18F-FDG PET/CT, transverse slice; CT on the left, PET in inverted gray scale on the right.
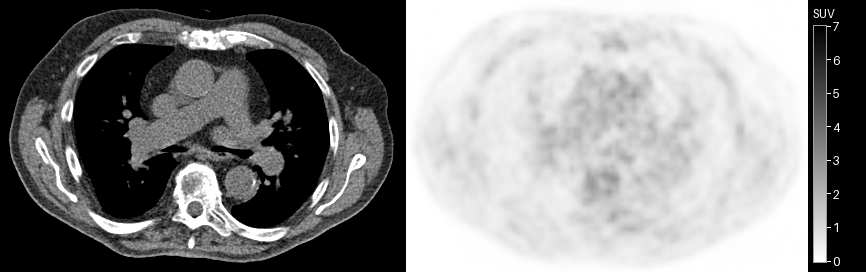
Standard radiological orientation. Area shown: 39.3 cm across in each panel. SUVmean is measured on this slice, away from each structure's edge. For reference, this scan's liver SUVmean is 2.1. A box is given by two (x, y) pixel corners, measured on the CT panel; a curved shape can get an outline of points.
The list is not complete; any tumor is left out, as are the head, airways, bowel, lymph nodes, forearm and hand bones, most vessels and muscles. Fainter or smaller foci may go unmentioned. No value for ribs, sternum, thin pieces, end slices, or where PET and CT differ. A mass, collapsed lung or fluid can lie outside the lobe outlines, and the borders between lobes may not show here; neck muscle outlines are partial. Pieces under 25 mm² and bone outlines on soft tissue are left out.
The slice passes through the chest.
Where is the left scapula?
Outline (357, 154) (364, 157) (363, 164) (351, 171) (342, 193) (317, 213) (316, 211) (320, 206) (332, 200) (341, 190) (350, 164).
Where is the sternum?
At (186, 30)-(227, 48).
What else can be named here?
Upper lobe of the left lung: (249, 51)-(328, 181); mean SUV 0.7, well below the liver
Left paraspinal muscles: (198, 229)-(233, 248); mean SUV 0.8
Pulmonary artery: outline (231, 69) (242, 74) (245, 83) (243, 108) (256, 129) (260, 144) (276, 155) (276, 167) (269, 167) (250, 150) (241, 147) (222, 116) (212, 117) (191, 133) (165, 144) (148, 150) (138, 147) (138, 138) (149, 126) (208, 94) (221, 74); mean SUV 1.7, below the liver
Right scapula: outline (39, 138) (58, 168) (62, 186) (76, 197) (75, 200) (72, 200) (57, 186) (53, 167) (43, 160) (36, 148) (35, 143)
Aorta: (175, 61)-(213, 96) and (224, 165)-(256, 199); mean SUV 1.4, below the liver
Lower lobe of the left lung: (232, 169)-(314, 227); mean SUV 0.8, well below the liver
Middle lobe of the right lung: (75, 111)-(130, 151); mean SUV 0.6, well below the liver
Right paraspinal muscles: (152, 223)-(186, 245); mean SUV 0.7
Vertebrae (parts of two levels): (172, 165)-(227, 232) and (195, 166)-(217, 190) and (189, 237)-(193, 248); mean SUV 2.1
Lower lobe of the right lung: (78, 140)-(176, 216); mean SUV 0.7, well below the liver
Upper lobe of the right lung: (75, 45)-(171, 130); mean SUV 0.7, well below the liver
Right ribs: (112, 34)-(134, 44) and (77, 55)-(96, 76) and (61, 101)-(71, 120) and (67, 149)-(80, 181) and outline (92, 214) (121, 225) (137, 225) (139, 222) (151, 219) (155, 221) (141, 230) (118, 233) (104, 228)
Left ribs: (306, 63)-(328, 94) and (329, 118)-(337, 154) and (311, 180)-(327, 207) and outline (219, 199) (227, 213) (241, 225) (255, 229) (287, 230) (271, 241) (244, 236) (239, 226) (231, 228) (215, 212) (214, 206)